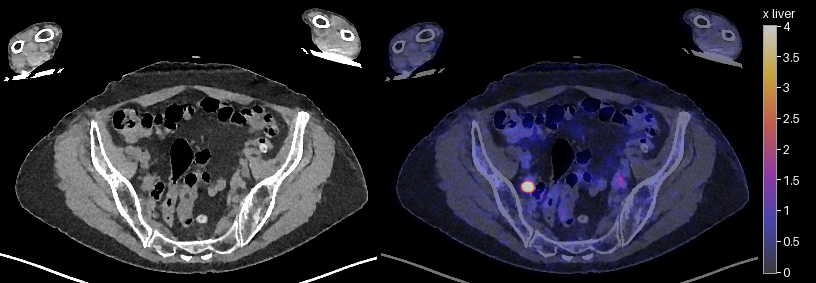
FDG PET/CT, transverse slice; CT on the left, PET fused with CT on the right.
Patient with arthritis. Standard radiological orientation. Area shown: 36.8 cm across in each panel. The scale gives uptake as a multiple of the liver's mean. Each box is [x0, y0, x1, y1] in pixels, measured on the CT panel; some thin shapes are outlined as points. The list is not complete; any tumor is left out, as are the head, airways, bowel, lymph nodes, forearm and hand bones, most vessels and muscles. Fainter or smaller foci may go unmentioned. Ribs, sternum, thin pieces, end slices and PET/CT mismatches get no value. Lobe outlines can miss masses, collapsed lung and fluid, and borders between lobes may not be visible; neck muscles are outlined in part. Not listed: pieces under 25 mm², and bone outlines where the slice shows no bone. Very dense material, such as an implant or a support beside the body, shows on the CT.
Pelvis.
Left external iliac artery at [239, 159, 246, 165]. The right external iliac artery is at [142, 151, 149, 158]. Left external iliac vein: [241, 166, 249, 176]. The right external iliac vein is at [141, 157, 148, 169]. The left gluteus maximus is at outline 313,193 318,193 317,205 302,222 265,246 242,252, mean uptake 0.2 times the liver's. Right gluteus maximus outline 61,182 74,186 122,230 154,251 158,258 139,255 82,219 65,201: mean uptake 0.2 times the liver's. Left gluteus medius, outline 318,133 325,134 331,142 328,172 275,215 273,211 279,196 315,158, mean uptake 0.2 times the liver's. Right gluteus medius, outline 69,130 75,131 78,164 111,202 114,210 99,204 59,175 58,142, mean uptake 0.2 times the liver's. Left gluteus minimus: outline 309,122 315,128 311,158 288,184 283,185 283,180 303,155 304,128. Right gluteus minimus, outline 79,126 86,128 89,158 108,183 108,192 93,179 79,158, mean uptake 0.3 times the liver's. Left iliopsoas, outline 292,120 294,132 285,161 272,175 259,178 250,169 244,153 254,148 264,159 274,156 283,144, mean uptake 0.3 times the liver's. The right iliopsoas is at [99, 123, 138, 175], mean uptake 0.2 times the liver's. Left ilium outline 302,110 308,113 308,118 302,132 301,160 279,184 267,220 242,246 239,219 243,204 260,181 272,176 285,163 293,148 297,116: mean uptake 0.4 times the liver's. The right ilium is at outline 91,121 96,122 110,163 132,185 141,217 150,228 146,243 119,212 110,185 94,167 90,148, mean uptake 0.5 times the liver's. Sacrum [148, 221, 239, 260]: mean uptake 0.3 times the liver's.
There is increased uptake outside the named organs at [140, 181, 153, 192] (peak above 4 times the liver's mean, the top of the scale).